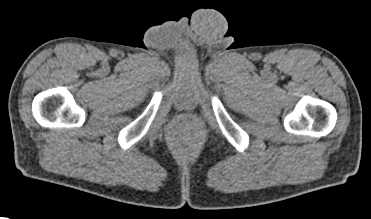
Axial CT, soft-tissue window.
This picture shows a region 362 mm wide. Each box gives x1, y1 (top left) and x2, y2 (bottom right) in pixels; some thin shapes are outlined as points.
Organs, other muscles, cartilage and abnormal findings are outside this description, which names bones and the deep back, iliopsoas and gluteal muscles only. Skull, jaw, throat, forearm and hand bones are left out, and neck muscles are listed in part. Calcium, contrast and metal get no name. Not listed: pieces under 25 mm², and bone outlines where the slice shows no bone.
Pelvis.
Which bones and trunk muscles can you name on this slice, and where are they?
The left inferior pubic (ischiopubic) ramus and ischium are at outline 211,95 218,98 230,119 247,133 247,146 242,151 223,134 211,105. Right inferior pubic (ischiopubic) ramus and ischium: outline 159,90 161,100 144,134 128,148 122,148 120,130 145,111. The left femur is at x1=284 y1=95 x2=336 y2=136. Right femur: x1=32 y1=86 x2=84 y2=128. Left gluteus maximus at x1=211 y1=144 x2=327 y2=191. Right gluteus maximus: x1=39 y1=133 x2=162 y2=188.